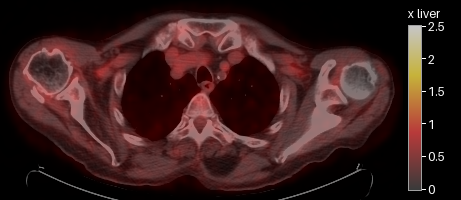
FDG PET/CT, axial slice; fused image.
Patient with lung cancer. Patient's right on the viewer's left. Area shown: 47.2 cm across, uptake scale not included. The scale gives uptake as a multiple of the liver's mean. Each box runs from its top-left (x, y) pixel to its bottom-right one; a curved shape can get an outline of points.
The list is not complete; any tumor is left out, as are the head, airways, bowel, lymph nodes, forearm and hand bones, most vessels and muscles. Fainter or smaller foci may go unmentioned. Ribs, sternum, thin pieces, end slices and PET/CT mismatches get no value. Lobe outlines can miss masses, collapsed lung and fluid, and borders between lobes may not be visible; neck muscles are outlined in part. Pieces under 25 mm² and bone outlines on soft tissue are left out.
The slice passes through the chest.
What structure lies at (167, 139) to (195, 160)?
Right deep back muscles, mean uptake 0.4 times the liver's.
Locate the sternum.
At (180, 18) to (234, 36).
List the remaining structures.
Left upper lobe: (211, 58) to (278, 133); mean uptake 0.2 times the liver's
Left deep back muscles: (203, 140) to (229, 157); mean uptake 0.3 times the liver's
Right ribs: (143, 35) to (168, 56) and (115, 74) to (124, 94) and (115, 109) to (123, 124) and (170, 115) to (186, 136) and (124, 135) to (143, 145)
Left scapula: outline (331, 60) (334, 64) (327, 77) (341, 89) (346, 101) (328, 108) (340, 117) (340, 121) (281, 161) (278, 159) (281, 152) (305, 133) (305, 123) (316, 107) (314, 93) (319, 75) (324, 64); mean uptake 0.3 times the liver's
Right upper lobe: (122, 53) to (198, 139); mean uptake 0.2 times the liver's
Right clavicle: (176, 30) to (193, 46)
Right humerus: (24, 49) to (71, 95); mean uptake 0.2 times the liver's
Left lower lobe: (234, 130) to (249, 134)
Left humerus: (340, 62) to (376, 99); mean uptake 0.1 times the liver's
Right scapula: outline (74, 77) (86, 89) (84, 119) (92, 132) (111, 149) (116, 164) (112, 163) (109, 153) (71, 115) (69, 101) (55, 96) and (32, 89) to (43, 101); mean uptake 0.4 times the liver's
Left clavicle: (218, 30) to (243, 51); mean uptake 0.3 times the liver's
Left ribs: (252, 48) to (273, 71) and (280, 90) to (288, 112) and outline (214, 116) (221, 124) (236, 134) (266, 143) (252, 147) (238, 139) (231, 138) (217, 126) and (270, 122) to (280, 133)
Vertebrae (parts of two levels): (187, 94) to (213, 116) and (174, 120) to (227, 144); mean uptake 0.6 times the liver's